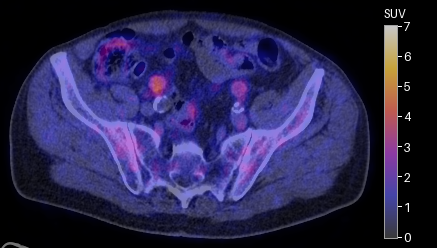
PET/CT with FDG, transverse slice; PET fused with CT.
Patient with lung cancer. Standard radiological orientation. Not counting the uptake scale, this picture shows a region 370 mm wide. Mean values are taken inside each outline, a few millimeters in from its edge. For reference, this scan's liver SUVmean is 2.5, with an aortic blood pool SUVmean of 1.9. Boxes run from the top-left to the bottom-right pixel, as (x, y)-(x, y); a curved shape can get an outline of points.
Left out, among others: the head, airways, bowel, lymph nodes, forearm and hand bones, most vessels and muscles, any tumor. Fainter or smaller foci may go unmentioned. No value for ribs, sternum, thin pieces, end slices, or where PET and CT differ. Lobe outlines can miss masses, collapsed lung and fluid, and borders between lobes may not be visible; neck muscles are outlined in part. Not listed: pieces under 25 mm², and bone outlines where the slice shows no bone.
Pelvis.
| Structure | Location | Uptake |
|---|---|---|
| left iliac artery | (234, 102)-(244, 111) | - |
| right iliac artery | (154, 97)-(167, 110) | - |
| left iliac vein | (232, 114)-(247, 127) | - |
| right iliac vein | (140, 102)-(153, 115) | - |
| left deep back muscles | (191, 199)-(216, 218) | SUVmean 0.7 |
| right deep back muscles | (148, 191)-(176, 213) | SUVmean 0.7 |
| left gluteus maximus | (231, 174)-(333, 218) | SUVmean 0.8 |
| right gluteus maximus | (49, 162)-(137, 208) | SUVmean 0.9 |
| left gluteus medius | outline (342, 91) (347, 94) (354, 114) (350, 145) (344, 158) (324, 167) (263, 178) (263, 172) (274, 160) (289, 149) (318, 137) (329, 127) | SUVmean 1.0 |
| right gluteus medius | (28, 94)-(110, 170) | SUVmean 1.1 |
| left gluteus minimus | outline (325, 79) (330, 79) (339, 88) (327, 121) (310, 138) (283, 148) (286, 140) (302, 131) (314, 118) (320, 83) | SUVmean 1.0 |
| right gluteus minimus | outline (49, 69) (59, 88) (60, 99) (94, 132) (94, 136) (69, 124) (54, 110) (46, 87) | SUVmean 1.1 |
| left iliopsoas | (251, 66)-(313, 128) | SUVmean 1.1 |
| right iliopsoas | (74, 69)-(137, 119) | SUVmean 1.2 |
| left ilium | outline (315, 69) (322, 69) (324, 73) (310, 121) (271, 152) (241, 198) (229, 198) (251, 141) (249, 134) (255, 129) (273, 129) (281, 125) (299, 104) | SUVmean 1.9 |
| right ilium | outline (57, 52) (65, 52) (77, 91) (88, 107) (109, 122) (128, 123) (128, 135) (141, 179) (139, 192) (131, 192) (126, 187) (106, 140) (81, 121) (63, 101) (60, 80) (51, 62) (51, 57) | SUVmean 1.7 |
| sacrum | (129, 125)-(250, 207) | SUVmean 1.4 |